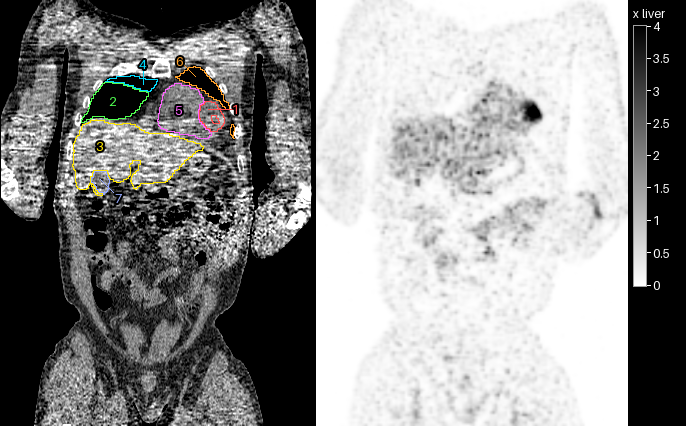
FDG PET/CT, coronal reformat; left: CT; right: PET, darker meaning more uptake.
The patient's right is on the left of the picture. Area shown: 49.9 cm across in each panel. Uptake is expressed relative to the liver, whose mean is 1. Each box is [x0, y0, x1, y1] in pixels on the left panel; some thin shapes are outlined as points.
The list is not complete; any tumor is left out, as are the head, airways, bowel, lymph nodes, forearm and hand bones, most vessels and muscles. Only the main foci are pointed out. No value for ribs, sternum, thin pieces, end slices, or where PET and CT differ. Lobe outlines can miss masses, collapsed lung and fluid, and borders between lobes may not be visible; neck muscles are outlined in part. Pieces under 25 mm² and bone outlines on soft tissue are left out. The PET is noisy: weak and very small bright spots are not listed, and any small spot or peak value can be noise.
The plane lies in the front part of the trunk.
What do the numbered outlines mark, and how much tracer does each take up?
1: heart muscle, peak above the display maximum of 4 x liver
2: middle lobe of the right lung, about 0.2 x liver
3: liver, mean uptake on this slice 1.1 times the whole liver's mean
4: upper lobe of the right lung
5: right ventricle, about 1.1 x liver
6: upper lobe of the left lung, about 0.2 x liver
7: gallbladder, about 1.0 x liver
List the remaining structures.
Stomach with its contents: outline 196,154 205,155 209,158 210,166 201,176 193,180 195,183 192,189 178,192 168,202 147,202 142,200 136,192 136,189 141,184 176,184 183,177 191,179 188,161; about 0.6 x liver
Left ventricle: [212, 116, 218, 122]
Right femur: [63, 423, 70, 425]
Left humerus: [301, 186, 310, 201]; about 0.2 x liver
Right humerus: [1, 160, 12, 182]; about 0.2 x liver
Sternum: [150, 54, 169, 77]
Right ribs: [112, 64, 120, 69] and [94, 81, 101, 88] and [82, 97, 89, 107] and [75, 113, 81, 123] and [66, 142, 71, 159]
Left ribs: [205, 67, 213, 75] and [219, 83, 226, 91] and [230, 104, 234, 113] and [233, 124, 239, 137] and [237, 155, 243, 170]
There is a focus of increased uptake in or next to an arm or hand (up to 2.7 x liver), at [278, 208, 284, 216].